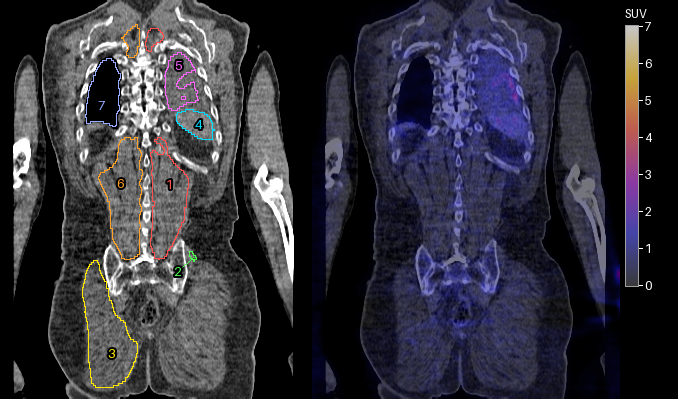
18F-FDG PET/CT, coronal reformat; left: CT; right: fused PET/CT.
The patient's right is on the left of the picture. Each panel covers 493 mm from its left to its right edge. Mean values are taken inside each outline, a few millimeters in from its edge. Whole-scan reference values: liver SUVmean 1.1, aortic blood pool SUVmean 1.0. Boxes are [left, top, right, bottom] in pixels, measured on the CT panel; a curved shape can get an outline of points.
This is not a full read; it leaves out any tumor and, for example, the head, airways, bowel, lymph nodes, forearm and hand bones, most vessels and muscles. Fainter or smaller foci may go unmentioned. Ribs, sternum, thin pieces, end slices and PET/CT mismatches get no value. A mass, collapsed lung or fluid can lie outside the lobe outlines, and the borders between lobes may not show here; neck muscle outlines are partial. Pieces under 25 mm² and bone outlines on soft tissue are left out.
The plane lies in the back part of the trunk.
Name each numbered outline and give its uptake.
1: left deep back muscles, SUVmean 0.5
2: left gluteus medius
3: right gluteus maximus, SUVmean 0.4
4: spleen, SUVmean 1.4, above the liver
5: left lower lobe, SUVmean 1.1, similar to the liver
6: right deep back muscles, SUVmean 0.4
7: right lower lobe, SUVmean 0.4, well below the liver
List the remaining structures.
Liver: [87, 124, 97, 128]
Left gluteus maximus: [158, 262, 223, 389]; SUVmean 0.4
Left ilium: [170, 240, 186, 291]; SUVmean 0.8
Right ilium: [104, 245, 120, 286]; SUVmean 0.8
Sacrum: [112, 251, 175, 295]; SUVmean 0.8
Left humerus: [254, 165, 282, 196]; SUVmean 0.1
Right humerus: [13, 137, 29, 188]; SUVmean 0.3
Left scapula: outline 176,7 182,19 194,21 198,29 203,30 206,42 213,43 214,51 210,61 204,44 204,36 200,31 195,29 192,23 181,21 177,18; SUVmean 0.9
Right scapula: outline 109,17 111,17 110,23 107,23 106,27 100,25 97,28 91,42 88,43 87,50 84,50 81,55 80,43 90,33 89,26 91,22 93,24 96,19 100,19 101,22 103,19 106,21; SUVmean 0.5
Vertebrae (parts of 14 levels): [140, 32, 144, 38] and [140, 43, 143, 50] and [121, 43, 127, 50] and [154, 43, 162, 51] and [137, 51, 149, 63] and [124, 60, 156, 74] and [143, 73, 155, 87] and [127, 75, 141, 89] and [144, 86, 153, 102] and [127, 88, 140, 108] and [126, 103, 158, 128] and [128, 127, 135, 134] and [154, 127, 159, 134] and [141, 133, 150, 147] and [143, 155, 148, 166] and [142, 174, 149, 188] and [142, 191, 149, 205] and [143, 212, 150, 220] and [142, 229, 147, 235] and [141, 242, 145, 248]; SUVmean 0.9
Right ribs: [92, 43, 114, 57] and [114, 56, 125, 63] and [86, 64, 96, 76] and [122, 69, 127, 78] and [81, 84, 87, 96] and [121, 86, 128, 93] and [76, 105, 83, 115] and [121, 105, 127, 111] and [116, 126, 124, 136] and [77, 127, 81, 139] and [80, 150, 87, 160]
Left ribs: [181, 34, 189, 40] and [162, 41, 183, 48] and [185, 49, 200, 63] and [158, 54, 165, 65] and [198, 67, 205, 80] and [156, 67, 161, 80] and [156, 84, 161, 95] and [204, 86, 211, 98] and [159, 101, 163, 110] and [211, 107, 217, 119] and [163, 124, 169, 130] and [216, 131, 220, 143] and [212, 152, 217, 162] and outline 173,154 181,155 187,161 189,161 193,167 197,168 193,168 192,166 191,168 181,160 176,160 and [200, 167, 206, 173]